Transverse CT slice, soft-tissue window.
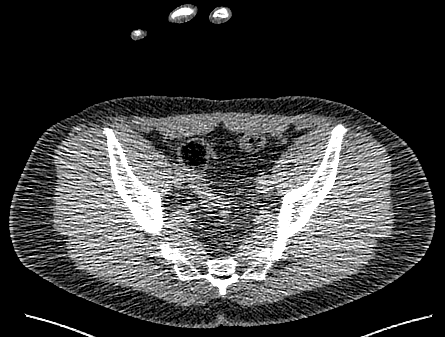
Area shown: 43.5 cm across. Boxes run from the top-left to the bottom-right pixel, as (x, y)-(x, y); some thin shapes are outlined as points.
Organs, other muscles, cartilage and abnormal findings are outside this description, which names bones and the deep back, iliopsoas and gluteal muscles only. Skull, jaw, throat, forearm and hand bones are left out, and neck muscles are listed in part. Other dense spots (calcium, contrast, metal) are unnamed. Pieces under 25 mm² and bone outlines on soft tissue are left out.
The slice passes through the pelvis.
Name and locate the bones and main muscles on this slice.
Left ilium: outline (338, 125) (346, 131) (341, 136) (332, 187) (304, 226) (286, 238) (280, 257) (274, 260) (271, 253) (279, 237) (277, 222) (285, 193) (314, 174) (330, 146) (333, 128). The right ilium is at outline (105, 128) (113, 133) (133, 174) (160, 195) (163, 218) (160, 231) (148, 232) (140, 226) (117, 192) (111, 175) and (162, 244)-(170, 257). The sacrum is at outline (176, 249) (199, 275) (207, 274) (207, 262) (232, 259) (236, 262) (235, 274) (241, 276) (265, 249) (269, 250) (272, 260) (263, 280) (239, 278) (228, 284) (226, 292) (221, 294) (206, 278) (181, 280) (174, 268) (173, 252). Left deep back muscles: (239, 285)-(247, 292). The right deep back muscles are at (205, 285)-(210, 291). Left gluteus maximus at (264, 232)-(380, 300). The right gluteus maximus is at (65, 230)-(183, 301). Left gluteus medius: (307, 141)-(387, 246). The right gluteus medius is at (56, 138)-(113, 234). The left gluteus minimus is at (322, 138)-(361, 212). The right gluteus minimus is at outline (90, 135) (98, 135) (103, 141) (110, 180) (126, 205) (130, 220) (100, 197) (90, 163). Left iliopsoas at (273, 124)-(332, 189). Right iliopsoas at (116, 125)-(169, 189).